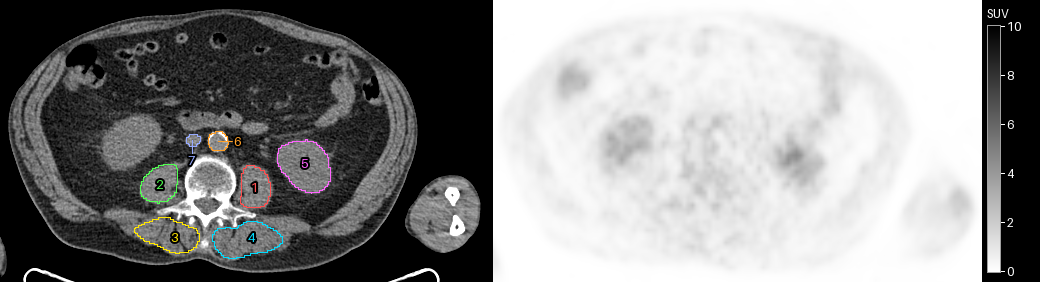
PET/CT with FDG, axial slice; CT on the left, PET in inverted gray scale on the right.
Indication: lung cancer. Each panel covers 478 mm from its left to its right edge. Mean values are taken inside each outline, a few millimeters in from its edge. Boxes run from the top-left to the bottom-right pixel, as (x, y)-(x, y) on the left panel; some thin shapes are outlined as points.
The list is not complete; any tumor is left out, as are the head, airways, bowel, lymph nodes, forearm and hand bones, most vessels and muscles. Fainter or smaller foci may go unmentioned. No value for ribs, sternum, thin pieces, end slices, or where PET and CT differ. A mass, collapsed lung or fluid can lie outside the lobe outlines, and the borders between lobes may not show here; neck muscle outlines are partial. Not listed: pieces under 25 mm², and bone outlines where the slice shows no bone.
Abdominal level.
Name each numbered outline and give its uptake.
1: left psoas, SUVmean 1.1
2: right psoas, SUVmean 1.0
3: right deep back muscles, SUVmean 0.8
4: left deep back muscles, SUVmean 0.8
5: left kidney, SUVmean 2.6
6: aorta, SUVmean 1.5
7: inferior vena cava
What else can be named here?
Right kidney: (103, 114)-(160, 169); SUVmean 2.5
Vertebra: outline (201, 157) (219, 159) (231, 168) (234, 190) (228, 203) (254, 216) (237, 216) (234, 226) (228, 218) (215, 215) (205, 226) (194, 213) (181, 213) (178, 218) (176, 210) (158, 212) (188, 198) (186, 173); SUVmean 1.6
On PET there is increased uptake at (294, 151)-(307, 162), in or next to the left kidney (peak SUV 4.5 in this picture).